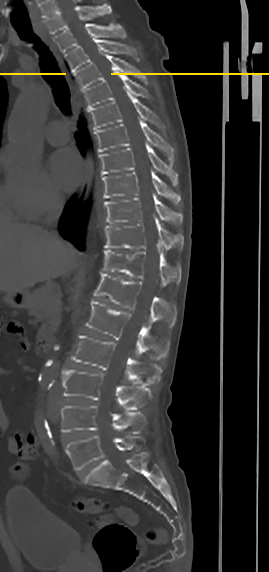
The yellow line on this side view shows where the following axial slice lies.
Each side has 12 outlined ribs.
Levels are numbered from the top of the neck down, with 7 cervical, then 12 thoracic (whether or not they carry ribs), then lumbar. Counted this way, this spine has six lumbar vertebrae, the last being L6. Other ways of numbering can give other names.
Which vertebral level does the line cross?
Level: T4.
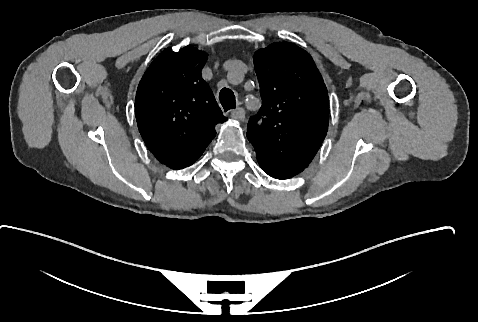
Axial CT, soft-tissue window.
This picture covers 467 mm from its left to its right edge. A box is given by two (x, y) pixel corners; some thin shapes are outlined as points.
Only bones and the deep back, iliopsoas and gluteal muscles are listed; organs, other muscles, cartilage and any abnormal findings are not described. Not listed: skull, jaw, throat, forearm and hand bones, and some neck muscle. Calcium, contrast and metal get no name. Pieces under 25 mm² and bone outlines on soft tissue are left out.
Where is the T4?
At (212, 122)-(247, 155) and (223, 171)-(234, 193).
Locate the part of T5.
At (211, 159)-(244, 172) and (194, 170)-(211, 183) and (243, 171)-(261, 187).
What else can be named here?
Sternum: (207, 25)-(260, 41)
Left rib 5: outline (249, 149) (251, 159) (265, 174) (273, 179) (300, 179) (300, 184) (293, 189) (274, 189) (263, 185) (245, 160)
Right rib 5: outline (208, 152) (211, 152) (212, 156) (189, 179) (165, 177) (165, 174) (171, 171) (190, 168)
Right rib 4: (136, 140)-(150, 162)
Left paraspinal muscles: (233, 176)-(260, 199)
Right rib 3: (127, 102)-(133, 125)
Right rib 2: (144, 34)-(172, 65)
Right scapula: outline (99, 127) (104, 133) (105, 147) (116, 172) (128, 184) (141, 188) (147, 194) (147, 200) (141, 193) (116, 177) (105, 150) (91, 140) (90, 132) (95, 132)
Left scapula: outline (358, 141) (370, 144) (371, 149) (356, 159) (344, 183) (325, 197) (309, 204) (308, 199) (319, 198) (348, 175)
Right humerus: (53, 62)-(79, 92)
Left rib 3: (330, 94)-(337, 124)
Left rib 2: (282, 31)-(306, 47)
Right rib 1: (173, 40)-(185, 52)
Left rib 4: (319, 140)-(329, 162)
Left humerus: (389, 73)-(416, 103)
Right paraspinal muscles: (191, 174)-(223, 198)